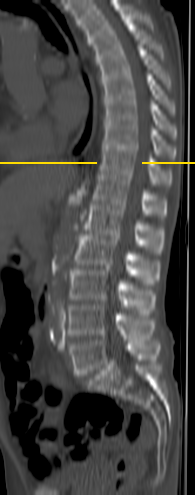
Sagittal CT along the spine; the yellow line, broken over the vertebra, marks the level of the next picture.
The line crosses the T11 vertebral body.
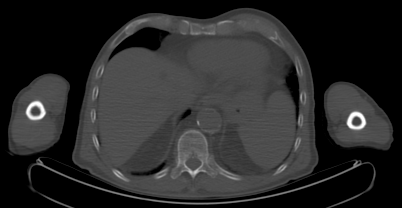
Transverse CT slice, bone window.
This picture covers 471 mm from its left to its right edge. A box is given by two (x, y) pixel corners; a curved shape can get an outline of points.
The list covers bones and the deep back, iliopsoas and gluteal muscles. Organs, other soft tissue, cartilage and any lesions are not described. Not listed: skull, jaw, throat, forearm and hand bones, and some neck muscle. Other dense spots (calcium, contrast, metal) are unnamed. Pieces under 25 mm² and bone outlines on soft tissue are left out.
Anatomy:
- T11: (170, 130)-(216, 178)
- Left rib 5: (270, 33)-(283, 46)
- Left rib 6: (295, 59)-(302, 76)
- Left rib 7: (300, 92)-(305, 104)
- Left rib 8: (298, 114)-(302, 127)
- Left rib 9: (294, 138)-(300, 150)
- Left rib 10: (274, 164)-(286, 175)
- Left rib 11: (209, 157)-(240, 180)
- Right rib 5: (111, 29)-(127, 47)
- Right rib 6: (96, 66)-(103, 78)
- Right rib 7: (92, 87)-(97, 100)
- Right rib 8: (91, 110)-(94, 122)
- Right rib 9: (92, 135)-(98, 150)
- Right rib 10: (113, 169)-(129, 181)
- Right rib 11: (154, 168)-(169, 177)
- Sternum: (188, 23)-(217, 34)
- Left humerus: (346, 110)-(365, 130)
- Right humerus: (25, 99)-(46, 122)
- Left paraspinal muscles: (196, 175)-(241, 191)
- Right paraspinal muscles: (151, 176)-(189, 190)